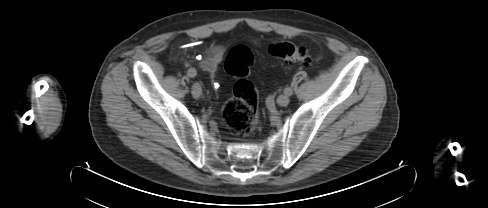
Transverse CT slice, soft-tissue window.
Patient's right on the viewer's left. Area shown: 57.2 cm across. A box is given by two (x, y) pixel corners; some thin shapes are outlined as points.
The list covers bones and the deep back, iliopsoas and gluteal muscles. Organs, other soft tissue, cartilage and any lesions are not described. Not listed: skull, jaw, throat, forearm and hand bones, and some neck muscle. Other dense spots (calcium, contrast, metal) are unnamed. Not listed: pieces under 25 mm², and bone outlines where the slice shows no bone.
Pelvic level.
Anatomy:
Left ilium: outline (359, 56) (367, 60) (351, 92) (324, 116) (301, 155) (290, 166) (285, 167) (286, 141) (291, 118) (300, 107) (327, 91) (344, 69)
Right ilium: outline (137, 61) (150, 69) (162, 89) (192, 117) (200, 146) (197, 165) (187, 157) (159, 113) (141, 96) (133, 70)
Sacrum: (198, 121)-(288, 181)
Right deep back muscles: (218, 174)-(237, 182)
Left gluteus maximus: outline (353, 137) (360, 138) (358, 145) (338, 159) (304, 178) (284, 180) (316, 153)
Right gluteus maximus: outline (121, 135) (138, 138) (166, 150) (194, 166) (207, 180) (204, 183) (197, 182) (154, 163) (128, 148) (121, 141)
Left gluteus medius: outline (375, 79) (379, 79) (383, 87) (383, 99) (376, 121) (369, 127) (314, 148) (313, 143) (341, 115) (366, 98)
Right gluteus medius: outline (109, 75) (116, 77) (126, 101) (172, 138) (171, 144) (119, 131) (109, 123) (103, 103) (103, 84)
Left gluteus minimus: outline (364, 68) (372, 73) (364, 95) (336, 118) (325, 123) (328, 113) (352, 92)
Right gluteus minimus: outline (121, 66) (127, 68) (134, 87) (158, 114) (161, 123) (145, 114) (126, 94) (117, 77)
Left iliopsoas: outline (348, 54) (352, 55) (352, 59) (315, 99) (304, 101) (292, 88) (291, 82) (296, 74) (303, 72) (312, 80)
Right iliopsoas: outline (138, 53) (157, 63) (167, 75) (185, 79) (183, 95) (177, 99) (166, 92) (150, 68) (136, 57)